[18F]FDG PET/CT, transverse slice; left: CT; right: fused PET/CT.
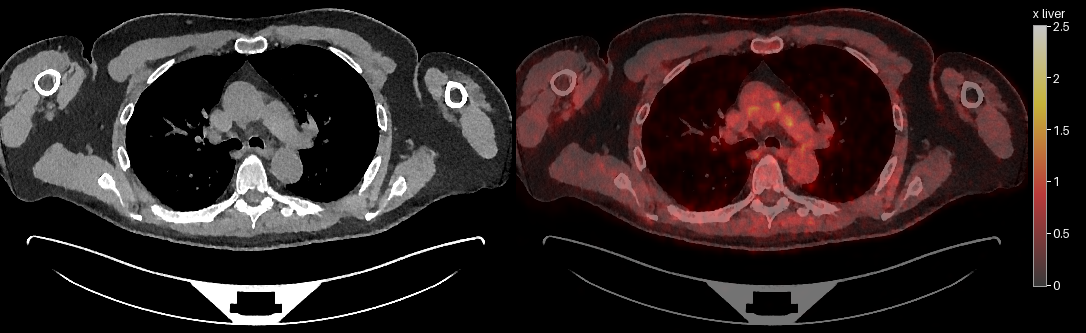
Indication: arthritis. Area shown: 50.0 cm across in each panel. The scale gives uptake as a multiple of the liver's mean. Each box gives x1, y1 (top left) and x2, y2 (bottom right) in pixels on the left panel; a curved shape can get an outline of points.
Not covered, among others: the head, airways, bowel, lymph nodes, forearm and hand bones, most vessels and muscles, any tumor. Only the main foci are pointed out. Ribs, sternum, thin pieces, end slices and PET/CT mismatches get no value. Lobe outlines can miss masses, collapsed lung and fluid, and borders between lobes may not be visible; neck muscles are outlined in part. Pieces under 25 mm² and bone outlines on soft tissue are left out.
The slice passes through the chest.
Left lower lobe x1=287 y1=148 x2=375 y2=203: mean uptake 0.2 times the liver's. The right lower lobe is at x1=127 y1=144 x2=234 y2=210, mean uptake 0.2 times the liver's. Left upper lobe, x1=249 y1=44 x2=380 y2=155, mean uptake 0.1 times the liver's. Right upper lobe, x1=126 y1=52 x2=244 y2=158, mean uptake 0.2 times the liver's. Aorta, x1=222 y1=81 x2=263 y2=118 and x1=272 y1=150 x2=303 y2=184, mean uptake 0.8 times the liver's. Pulmonary artery x1=266 y1=102 x2=302 y2=147: mean uptake 0.8 times the liver's. The left deep back muscles are at x1=260 y1=210 x2=300 y2=232, mean uptake 0.7 times the liver's. Right deep back muscles x1=214 y1=211 x2=250 y2=233: mean uptake 0.6 times the liver's. The left humerus is at x1=445 y1=81 x2=467 y2=108, mean uptake 0.2 times the liver's. Right humerus, x1=34 y1=69 x2=59 y2=94, mean uptake 0.3 times the liver's. Left scapula at outline 401,178 406,182 406,189 403,194 400,197 393,197 388,200 383,209 375,217 368,220 367,214 375,213 381,209 386,199 390,197 391,188. The right scapula is at outline 103,175 108,175 112,179 115,189 119,191 120,198 130,205 128,211 132,214 139,214 140,220 125,214 126,208 121,203 120,198 112,190 101,187 100,178. The sternum is at x1=235 y1=36 x2=267 y2=53. The vertebrae (parts of two levels) are at x1=236 y1=159 x2=268 y2=194 and x1=261 y1=198 x2=271 y2=204 and x1=236 y1=199 x2=246 y2=206 and x1=239 y1=204 x2=271 y2=229 and x1=278 y1=207 x2=292 y2=217, mean uptake 0.6 times the liver's. The right ribs are at x1=147 y1=60 x2=173 y2=82 and x1=120 y1=103 x2=133 y2=122 and x1=118 y1=148 x2=130 y2=170 and outline 234,192 236,199 210,221 169,221 152,209 154,205 174,213 199,211 227,200. Left ribs at x1=331 y1=48 x2=360 y2=72 and x1=377 y1=105 x2=387 y2=130 and x1=358 y1=157 x2=379 y2=193 and outline 270,188 284,197 307,200 325,211 301,214 275,198 270,193.